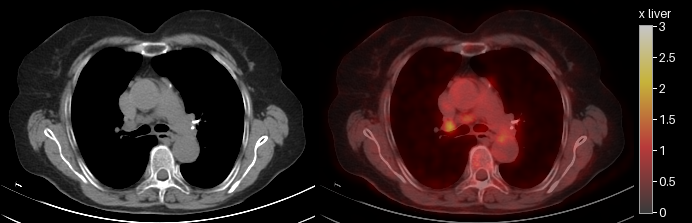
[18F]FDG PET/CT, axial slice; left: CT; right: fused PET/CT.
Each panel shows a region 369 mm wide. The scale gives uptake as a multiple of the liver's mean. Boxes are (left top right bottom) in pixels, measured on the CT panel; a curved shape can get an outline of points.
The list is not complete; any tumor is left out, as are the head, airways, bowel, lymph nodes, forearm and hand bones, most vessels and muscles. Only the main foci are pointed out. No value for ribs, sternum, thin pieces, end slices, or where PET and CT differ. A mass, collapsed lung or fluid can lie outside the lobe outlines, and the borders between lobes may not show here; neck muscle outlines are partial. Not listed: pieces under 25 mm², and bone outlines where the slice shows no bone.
The slice passes through the chest.
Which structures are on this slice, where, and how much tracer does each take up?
| Structure | Location | Uptake |
|---|---|---|
| left lower lobe | (181 160 228 188) | mean uptake 0.3 times the liver's |
| right lower lobe | outline 145,136 154,136 157,142 148,150 143,172 134,183 122,188 110,186 122,174 132,153 | - |
| left upper lobe | (152 49 242 170) | mean uptake 0.3 times the liver's |
| right upper lobe | (72 49 143 185) | mean uptake 0.3 times the liver's |
| aorta | (173 135 199 162) and (131 79 158 107) | mean uptake 0.8 times the liver's |
| pulmonary artery | (158 91 194 134) | mean uptake 0.8 times the liver's |
| left deep back muscles | (166 189 190 203) | mean uptake 0.5 times the liver's |
| right deep back muscles | (132 189 157 202) | - |
| left scapula | outline 262,136 266,136 267,138 257,147 254,163 236,186 229,192 232,185 243,175 252,162 255,144 | - |
| right scapula | (45 130 86 182) | - |
| sternum | (138 43 167 56) | - |
| vertebrae (parts of two levels) | outline 159,147 169,151 173,161 173,175 187,187 187,193 173,185 150,186 142,191 138,190 151,175 151,154 and (159 187 165 200) | - |
| right ribs | (65 99 70 115) and (68 130 76 147) and (80 164 102 189) | - |
| left ribs | (217 57 236 79) and (243 96 249 113) and (242 127 247 146) and (214 166 238 191) and (175 169 180 179) | - |
There is a focus of increased uptake in the chest, right of the midline (peak uptake 1.9 times the liver's mean), at (127 121 134 131).